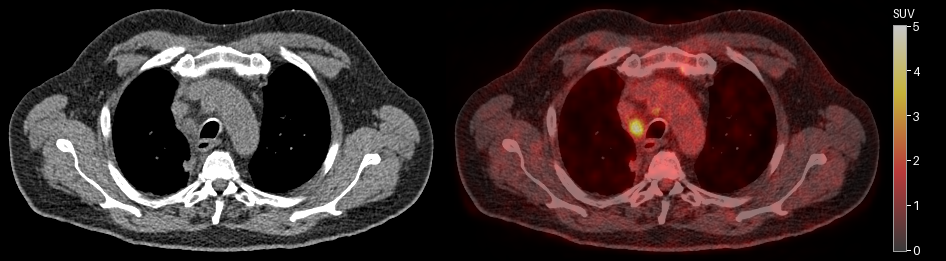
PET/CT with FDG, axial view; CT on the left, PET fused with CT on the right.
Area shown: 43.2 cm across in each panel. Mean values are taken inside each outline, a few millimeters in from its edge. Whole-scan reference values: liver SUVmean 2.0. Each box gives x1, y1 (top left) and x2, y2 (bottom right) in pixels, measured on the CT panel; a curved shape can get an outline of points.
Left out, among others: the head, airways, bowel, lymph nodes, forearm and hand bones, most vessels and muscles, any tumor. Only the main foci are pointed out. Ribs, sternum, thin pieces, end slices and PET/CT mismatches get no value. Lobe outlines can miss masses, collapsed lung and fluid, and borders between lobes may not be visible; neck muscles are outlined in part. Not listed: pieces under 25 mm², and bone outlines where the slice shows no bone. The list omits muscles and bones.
The slice passes through the chest.
| Structure | Location | Uptake |
|---|---|---|
| left lower lobe | x1=258 y1=186 x2=272 y2=191 | - |
| left upper lobe | x1=249 y1=66 x2=329 y2=191 | SUVmean 0.5, well below the liver |
| right upper lobe | x1=113 y1=69 x2=188 y2=194 | SUVmean 0.6, well below the liver |
| aorta | x1=209 y1=83 x2=259 y2=154 | SUVmean 1.5, below the liver |
Focal uptake in the chest, right of the midline, at x1=183 y1=119 x2=197 y2=136: peak SUV 4.7 in this picture.